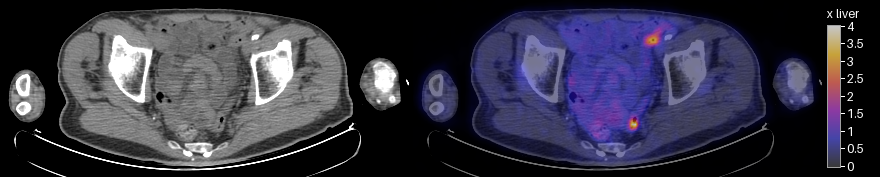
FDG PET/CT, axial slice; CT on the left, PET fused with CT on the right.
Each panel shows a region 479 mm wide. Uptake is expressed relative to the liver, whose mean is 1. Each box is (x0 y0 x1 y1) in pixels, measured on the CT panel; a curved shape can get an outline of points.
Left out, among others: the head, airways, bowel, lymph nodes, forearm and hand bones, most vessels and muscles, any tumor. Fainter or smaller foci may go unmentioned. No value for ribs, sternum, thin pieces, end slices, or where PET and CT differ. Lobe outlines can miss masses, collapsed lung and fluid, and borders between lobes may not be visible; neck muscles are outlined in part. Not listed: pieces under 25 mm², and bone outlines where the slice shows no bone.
Pelvic level.
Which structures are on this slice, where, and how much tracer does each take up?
Left external iliac or femoral artery: (251 30 262 40). The right external iliac or femoral artery is at (146 29 153 38). Left iliac or femoral vein at (242 39 252 56). Right iliac or femoral vein at (151 36 164 51). Left gluteus maximus outline 334,96 332,105 312,121 268,136 242,149 232,146 235,136 242,128 266,115: mean uptake 0.3 times the liver's. Right gluteus maximus, (82 101 167 151), mean uptake 0.3 times the liver's. Left gluteus medius (287 46 337 103): mean uptake 0.3 times the liver's. The right gluteus medius is at (63 42 99 99), mean uptake 0.4 times the liver's. The left gluteus minimus is at outline 308,45 314,48 310,70 291,94 279,98, mean uptake 0.3 times the liver's. The right gluteus minimus is at outline 90,40 95,41 98,60 119,92 103,85 89,70 86,50, mean uptake 0.5 times the liver's. Left iliopsoas, (255 25 303 50), mean uptake 0.3 times the liver's. Right iliopsoas, (102 20 147 47), mean uptake 0.4 times the liver's. Left ilium and acetabulum, (251 40 292 104), mean uptake 0.2 times the liver's. Right ilium and acetabulum (109 36 151 102): mean uptake 0.3 times the liver's. Sacrum at (169 141 213 156) and (215 144 225 149).
There is also increased uptake at (233 33 245 44) and (216 119 224 128) (highest among them: peak over 4 x liver, where the scale ends), outside the named organs.